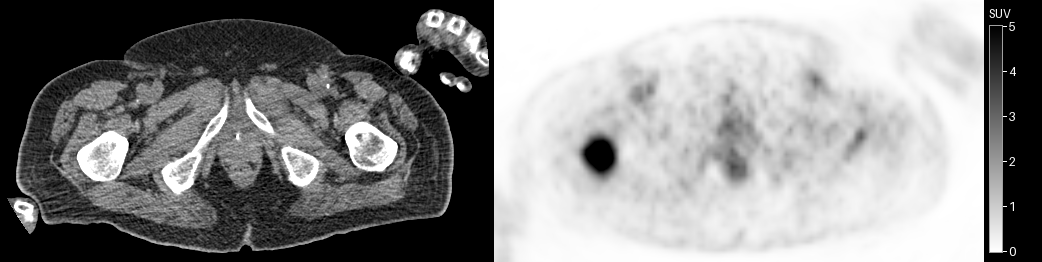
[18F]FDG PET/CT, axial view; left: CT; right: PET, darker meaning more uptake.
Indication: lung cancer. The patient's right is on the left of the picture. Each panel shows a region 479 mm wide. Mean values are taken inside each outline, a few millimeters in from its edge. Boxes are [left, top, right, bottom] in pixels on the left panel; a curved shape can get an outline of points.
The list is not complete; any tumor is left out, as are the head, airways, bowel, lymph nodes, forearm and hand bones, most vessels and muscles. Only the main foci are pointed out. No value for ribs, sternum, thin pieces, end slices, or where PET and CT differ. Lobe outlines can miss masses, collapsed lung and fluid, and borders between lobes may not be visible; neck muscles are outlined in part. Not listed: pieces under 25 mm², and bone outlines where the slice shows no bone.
The slice passes through the pelvis.
Outlined structures:
- Left gluteus maximus: [295, 176, 403, 218]; SUVmean 0.5
- Right gluteus maximus: [90, 185, 214, 227]; SUVmean 0.7
- Left iliopsoas: [341, 103, 365, 124]; SUVmean 0.9
- Right iliopsoas: [109, 116, 128, 130]
- Left ischium: [281, 145, 318, 185]; SUVmean 1.1
- Left inferior pubic (ischiopubic) ramus: outline 244,99 251,100 258,112 265,116 274,131 274,138 259,130 252,121 246,112; SUVmean 1.2
- Right inferior pubic (ischiopubic) ramus and ischium: outline 224,105 228,106 225,121 201,151 192,184 180,193 173,192 162,175 164,166 192,152 210,120; SUVmean 0.9
- Left femur: [345, 122, 397, 171]; SUVmean 1.2
- Right femur: [77, 131, 128, 182]; overlapped by the focus
A focus of increased uptake lies in the right femur, at [90, 139, 120, 172]; peak above SUV 5, the top of the scale.